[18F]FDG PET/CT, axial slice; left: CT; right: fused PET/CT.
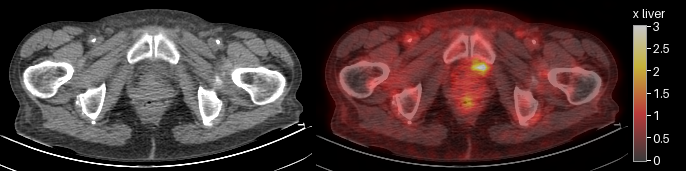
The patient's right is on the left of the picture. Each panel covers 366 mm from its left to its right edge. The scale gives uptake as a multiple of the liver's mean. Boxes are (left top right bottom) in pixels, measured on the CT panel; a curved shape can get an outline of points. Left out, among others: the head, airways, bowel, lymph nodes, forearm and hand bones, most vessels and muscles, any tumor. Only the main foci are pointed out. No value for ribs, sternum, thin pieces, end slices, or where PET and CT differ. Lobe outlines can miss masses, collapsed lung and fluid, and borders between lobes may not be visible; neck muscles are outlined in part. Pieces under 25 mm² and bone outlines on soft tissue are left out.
Pelvis.
Structures:
- Left femoral artery: (216 39 220 44)
- Right femoral artery: (90 36 94 41)
- Left femoral vein: (208 39 215 46)
- Left gluteus maximus: (175 108 273 143); mean uptake 0.4 times the liver's
- Right gluteus maximus: (40 106 129 144); mean uptake 0.4 times the liver's
- Left iliopsoas: (228 43 253 62); mean uptake 0.4 times the liver's
- Right iliopsoas: (58 43 81 58); mean uptake 0.6 times the liver's
- Left ischium: (198 88 221 126); mean uptake 0.7 times the liver's
- Left pubic bone: (154 33 178 63); mean uptake 0.8 times the liver's
- Right ischium: (77 84 105 123); mean uptake 0.6 times the liver's
- Right pubic bone: (127 33 152 63); mean uptake 0.9 times the liver's
- Left femur: (232 67 284 104); mean uptake 0.4 times the liver's
- Right femur: (24 61 73 97); mean uptake 0.4 times the liver's
There is also increased uptake at (157 63 170 70) (peak over 3 x liver, where the scale ends).